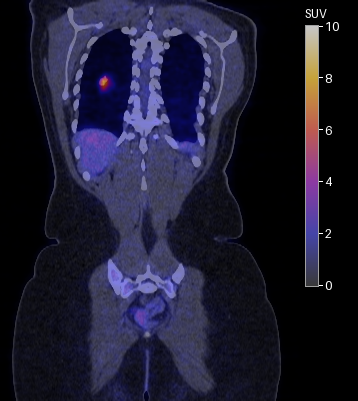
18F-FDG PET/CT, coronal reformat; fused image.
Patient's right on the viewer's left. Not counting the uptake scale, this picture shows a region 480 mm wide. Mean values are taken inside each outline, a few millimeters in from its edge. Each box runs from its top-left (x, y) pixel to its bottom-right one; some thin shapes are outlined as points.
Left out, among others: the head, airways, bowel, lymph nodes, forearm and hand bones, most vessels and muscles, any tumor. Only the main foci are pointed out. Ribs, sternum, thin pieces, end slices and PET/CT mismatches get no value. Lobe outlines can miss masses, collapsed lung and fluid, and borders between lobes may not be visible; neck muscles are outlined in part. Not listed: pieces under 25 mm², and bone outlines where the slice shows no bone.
The plane lies in the back part of the trunk.
On this slice:
Liver: (77, 129) to (114, 171); SUVmean 2.4
Left lower lobe: (160, 49) to (203, 140); SUVmean 1.0, below the liver
Right lower lobe: (77, 41) to (131, 136); SUVmean 0.8, well below the liver
Left upper lobe: (169, 34) to (203, 59); SUVmean 0.8, well below the liver
Right upper lobe: (91, 30) to (128, 51); SUVmean 0.6, well below the liver
Spleen: (183, 144) to (191, 149)
Left deep back muscles: (146, 141) to (186, 231) and (151, 240) to (173, 276) and (153, 9) to (170, 33) and (155, 129) to (161, 132); SUVmean 0.7
Right deep back muscles: (101, 142) to (144, 276) and (129, 9) to (146, 35); SUVmean 0.8
Left gluteus maximus: (160, 270) to (211, 389); SUVmean 0.7
Right gluteus maximus: (89, 266) to (134, 389); SUVmean 0.7
Left ilium: (173, 262) to (184, 282); SUVmean 1.4
Right ilium: (108, 259) to (121, 291); SUVmean 2.1
Sacrum and coccyx: (120, 266) to (175, 297) and (145, 332) to (148, 336); SUVmean 1.8
Left scapula: outline (234, 30) (236, 32) (234, 40) (222, 49) (224, 62) (222, 85) (214, 113) (212, 113) (211, 107) (220, 89) (223, 62) (220, 55) (220, 47) (214, 40) (209, 40) (202, 36) (201, 32) (205, 36) (214, 36) (211, 38) (222, 43) (228, 40)
Right scapula: outline (68, 7) (72, 11) (73, 20) (79, 26) (92, 26) (99, 21) (101, 25) (98, 29) (97, 27) (84, 27) (76, 32) (66, 67) (67, 96) (63, 98) (66, 58) (74, 36) (74, 28) (68, 18)
Vertebrae (parts of 12 levels): (149, 7) to (152, 14) and (147, 21) to (151, 29) and (130, 28) to (136, 35) and (162, 30) to (168, 36) and (137, 32) to (160, 44) and (136, 41) to (145, 51) and (151, 43) to (162, 53) and (138, 52) to (140, 61) and (151, 52) to (156, 63) and (135, 69) to (139, 76) and (150, 69) to (152, 76) and (149, 79) to (153, 91) and (135, 84) to (138, 91) and (148, 94) to (158, 115) and (132, 96) to (139, 111) and (127, 111) to (161, 134) and (127, 133) to (133, 140) and (154, 135) to (158, 138) and (139, 139) to (146, 153) and (141, 159) to (144, 170) and (141, 176) to (145, 188); SUVmean 1.3
Right ribs: (122, 28) to (129, 33) and (87, 37) to (95, 48) and (130, 39) to (134, 46) and (132, 51) to (136, 61) and (80, 54) to (86, 63) and (132, 64) to (135, 74) and (76, 71) to (81, 80) and (130, 79) to (134, 89) and (73, 86) to (78, 95) and (128, 94) to (133, 102) and (73, 101) to (76, 110) and (124, 111) to (128, 121) and (71, 120) to (76, 132) and (117, 133) to (126, 143) and (74, 148) to (78, 156) and (82, 172) to (88, 179)
Left ribs: (170, 28) to (179, 35) and (198, 37) to (205, 48) and (163, 43) to (168, 48) and (204, 54) to (209, 63) and (157, 54) to (162, 63) and (205, 67) to (209, 76) and (154, 67) to (159, 76) and (154, 81) to (159, 89) and (204, 82) to (208, 91) and (156, 94) to (162, 104) and (199, 97) to (203, 108) and (198, 114) to (203, 125) and (160, 114) to (167, 121) and (199, 135) to (203, 145) and (165, 135) to (175, 147) and (193, 157) to (200, 166)
Focal uptake in the right lung field, in or next to the right lower lobe, at (99, 77) to (109, 91): peak SUV 7.3 in this picture.